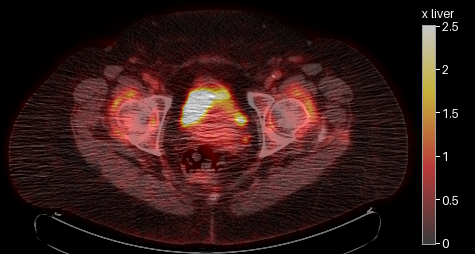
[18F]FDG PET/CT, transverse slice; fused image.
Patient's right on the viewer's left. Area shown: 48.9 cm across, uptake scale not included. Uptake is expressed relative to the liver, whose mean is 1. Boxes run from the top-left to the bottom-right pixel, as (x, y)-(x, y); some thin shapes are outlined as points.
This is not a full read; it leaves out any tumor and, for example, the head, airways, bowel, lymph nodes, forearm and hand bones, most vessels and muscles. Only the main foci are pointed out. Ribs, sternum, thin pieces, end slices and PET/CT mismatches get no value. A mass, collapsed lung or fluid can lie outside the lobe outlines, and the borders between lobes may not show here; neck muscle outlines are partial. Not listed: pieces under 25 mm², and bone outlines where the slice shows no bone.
Pelvic level.
| Structure | Location | Uptake |
|---|---|---|
| urinary bladder | (186, 76)-(236, 128) | peak above 2.5 times the liver's mean, the top of the scale |
| left femoral artery | (272, 71)-(281, 79) | - |
| right external iliac or femoral artery | (142, 74)-(149, 81) | - |
| left femoral vein | (264, 77)-(272, 87) | - |
| right external iliac or femoral vein | (150, 79)-(158, 89) | - |
| left gluteus maximus | outline (335, 146) (340, 148) (340, 153) (312, 181) (264, 208) (245, 214) (235, 212) (234, 199) (261, 178) (306, 156) | mean uptake 0.3 times the liver's |
| right gluteus maximus | outline (85, 146) (106, 151) (166, 183) (188, 203) (189, 211) (185, 214) (169, 213) (121, 189) (91, 165) (83, 153) | mean uptake 0.3 times the liver's |
| right gluteus medius | (73, 108)-(107, 148) | mean uptake 0.4 times the liver's |
| right gluteus minimus | outline (100, 104) (103, 106) (108, 124) (119, 134) (123, 143) (114, 140) (100, 126) (98, 117) | - |
| left iliopsoas | (278, 76)-(310, 101) | mean uptake 0.7 times the liver's |
| right iliopsoas | (117, 76)-(145, 94) | mean uptake 0.5 times the liver's |
| left hip bone around the acetabulum | outline (250, 92) (265, 94) (274, 99) (275, 103) (266, 113) (265, 120) (274, 131) (293, 138) (283, 147) (263, 157) (259, 156) (263, 142) (261, 126) (258, 114) (248, 100) | mean uptake 0.5 times the liver's |
| right hip bone around the acetabulum | (127, 95)-(171, 155) | mean uptake 0.6 times the liver's |
| left femur | (269, 98)-(310, 137) and (319, 129)-(324, 138) | mean uptake 0.5 times the liver's |
| right femur | (117, 98)-(152, 134) | mean uptake 0.6 times the liver's |
On PET there is increased uptake at (182, 90)-(226, 124), in or next to the urinary bladder (peak above 2.5 times the liver's mean, the top of the scale).
There is also increased uptake at (237, 116)-(244, 123) (peak above 2.5 times the liver's mean, the top of the scale).